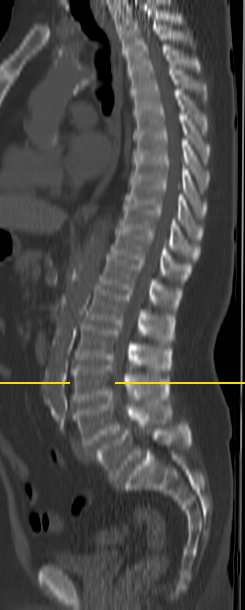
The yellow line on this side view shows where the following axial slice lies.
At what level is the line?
Level: L3.
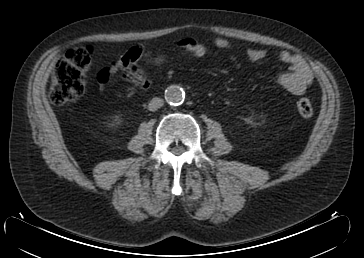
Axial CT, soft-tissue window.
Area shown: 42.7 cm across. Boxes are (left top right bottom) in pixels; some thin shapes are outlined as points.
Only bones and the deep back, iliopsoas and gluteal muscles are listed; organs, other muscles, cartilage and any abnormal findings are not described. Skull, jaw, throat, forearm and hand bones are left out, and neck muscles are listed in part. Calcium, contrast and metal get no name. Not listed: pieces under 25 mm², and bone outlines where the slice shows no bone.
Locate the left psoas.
At (206 120 228 155).
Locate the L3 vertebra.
At (151 114 209 194).
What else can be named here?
Right deep back muscles: (115 168 171 218)
Left deep back muscles: (183 167 242 219)
Right psoas: (131 123 151 151)